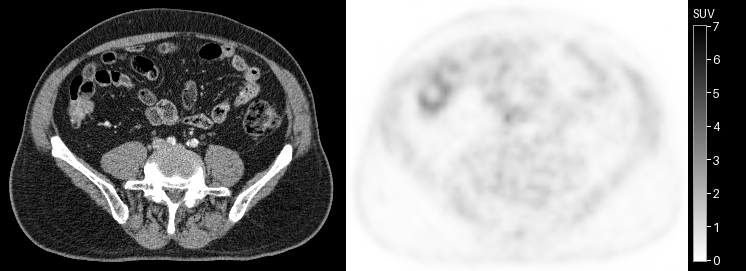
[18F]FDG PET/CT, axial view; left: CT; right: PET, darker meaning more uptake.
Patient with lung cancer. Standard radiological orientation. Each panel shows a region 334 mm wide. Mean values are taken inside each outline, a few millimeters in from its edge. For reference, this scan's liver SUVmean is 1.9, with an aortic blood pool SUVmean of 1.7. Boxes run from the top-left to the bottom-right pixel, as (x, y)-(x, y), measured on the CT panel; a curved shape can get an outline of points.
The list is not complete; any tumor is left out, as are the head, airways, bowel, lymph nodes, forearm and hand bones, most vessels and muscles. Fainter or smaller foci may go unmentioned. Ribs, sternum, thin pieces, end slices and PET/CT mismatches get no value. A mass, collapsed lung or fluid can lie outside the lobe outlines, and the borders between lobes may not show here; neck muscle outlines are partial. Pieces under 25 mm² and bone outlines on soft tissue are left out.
Level of the iliac crests.
Left common iliac artery: (187, 139)-(198, 147). Right common iliac artery at (167, 136)-(175, 144). Left common iliac vein: (173, 143)-(183, 149). The right common iliac vein is at (151, 139)-(166, 149). Left deep back muscles, (179, 210)-(226, 246), SUVmean 0.5. Right deep back muscles (130, 200)-(166, 246): SUVmean 0.5. Left gluteus medius: (253, 176)-(281, 204). The right gluteus medius is at outline (56, 160) (72, 166) (97, 186) (106, 200) (106, 209) (98, 207) (83, 189) (57, 169), SUVmean 0.6. The left psoas is at (205, 146)-(240, 184), SUVmean 0.8. Right psoas, (102, 143)-(146, 178), SUVmean 0.8. Left ilium outline (285, 145) (290, 145) (289, 162) (261, 186) (237, 221) (230, 219) (231, 208) (239, 194) (271, 169): SUVmean 0.9. Right ilium outline (53, 136) (63, 142) (77, 162) (112, 186) (126, 205) (124, 222) (114, 218) (108, 200) (97, 185) (51, 153): SUVmean 0.9. Vertebrae (parts of two levels) outline (145, 165) (155, 166) (162, 176) (170, 179) (189, 179) (201, 170) (201, 181) (205, 186) (226, 188) (229, 195) (207, 193) (201, 198) (185, 198) (187, 187) (162, 185) (160, 189) (164, 195) (177, 205) (173, 213) (173, 230) (168, 232) (170, 208) (167, 200) (158, 193) (145, 195) (141, 189) (125, 187) (130, 180) (135, 182) (145, 178) and (154, 196)-(160, 201) and (185, 199)-(193, 207): SUVmean 1.2.